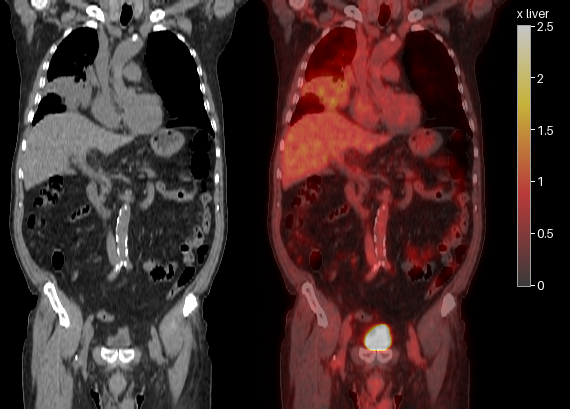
PET/CT with FDG, coronal slice; CT on the left, PET fused with CT on the right.
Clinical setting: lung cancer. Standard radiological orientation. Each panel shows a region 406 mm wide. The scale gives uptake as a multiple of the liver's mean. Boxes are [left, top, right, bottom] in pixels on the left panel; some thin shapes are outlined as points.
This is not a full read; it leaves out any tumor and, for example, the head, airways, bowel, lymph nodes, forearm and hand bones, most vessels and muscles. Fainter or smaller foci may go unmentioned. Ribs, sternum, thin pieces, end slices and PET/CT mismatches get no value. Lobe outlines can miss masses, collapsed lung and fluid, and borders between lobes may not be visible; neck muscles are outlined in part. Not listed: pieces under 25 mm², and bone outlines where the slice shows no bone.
The plane lies in the middle of the trunk.
On this slice:
- Urinary bladder: [108, 328, 129, 349]; peak above 2.5 times the liver's mean, the top of the scale
- Liver: [23, 112, 133, 189]; mean uptake on this slice 1.0 times the whole liver's mean
- Left lower lobe: [171, 109, 213, 133]
- Right lower lobe: outline 42,100 43,105 47,106 48,109 49,103 52,103 53,108 51,108 50,111 44,111 41,118 38,118 33,124 34,116 37,115
- Left upper lobe: [145, 31, 203, 115]; mean uptake 0.2 times the liver's
- Right upper lobe: [48, 28, 97, 77] and [73, 66, 80, 71]; mean uptake 0.5 times the liver's
- Pancreas: [100, 181, 110, 199] and [141, 162, 154, 177]
- Stomach: [150, 128, 183, 158]; mean uptake 0.6 times the liver's
- Left thyroid lobe: [133, 0, 142, 18]
- Right thyroid lobe: [110, 0, 119, 21]; mean uptake 0.5 times the liver's
- Myocardium: outline 138,94 156,94 162,103 164,112 162,124 156,130 150,130 149,133 135,133 134,130 128,130 123,121 124,116 126,121 134,125 135,128 150,128 157,121 156,103 152,99 141,99
- Right atrium: [91, 94, 119, 127]; mean uptake 0.8 times the liver's
- Left ventricle: [124, 97, 157, 127]; mean uptake 0.7 times the liver's
- Aorta: [111, 37, 141, 99] and [116, 197, 129, 258]; mean uptake 0.7 times the liver's
- Left external iliac or femoral artery: [151, 328, 162, 364]
- Left common iliac artery: [124, 259, 131, 268]
- Right common iliac artery: [108, 259, 123, 280]
- Right external iliac or femoral artery: [83, 315, 93, 336]
- Right femoral artery: [74, 356, 78, 364]
- Left femoral vein: [149, 340, 155, 358]
- Right external iliac or femoral vein: [80, 328, 93, 364]
- Inferior vena cava: [107, 231, 116, 261]
- Portal and splenic vein: [74, 153, 93, 174] and [138, 175, 143, 177]
- Pulmonary artery: [122, 66, 140, 80]; mean uptake 0.7 times the liver's
- Right gluteus minimus: [46, 303, 52, 321]
- Left iliopsoas: [160, 300, 183, 355]; mean uptake 0.3 times the liver's
- Right iliopsoas: [59, 293, 82, 358]; mean uptake 0.5 times the liver's
- Left ilium: [184, 293, 196, 314]; mean uptake 0.3 times the liver's
- Left pubic bone near the pubic tubercle: [119, 350, 133, 361]; mean uptake 0.4 times the liver's
- Right ilium: outline 48,281 53,284 58,302 63,311 66,312 69,322 67,327 60,324 58,312 55,311 46,296 44,287; mean uptake 0.4 times the liver's
- Right pubic bone: [101, 350, 116, 361]; mean uptake 0.5 times the liver's
- Left clavicle: [151, 9, 163, 21]
- Right clavicle: [87, 6, 103, 18]; mean uptake 0.3 times the liver's
- Right humerus: [31, 0, 46, 8]
- Right ribs: [85, 22, 94, 27] and [64, 28, 70, 36] and [51, 47, 55, 52] and [43, 62, 48, 68] and [40, 78, 44, 86] and [35, 94, 39, 102] and [28, 112, 33, 121] and [23, 140, 25, 149] and [19, 169, 22, 177]
- Left ribs: [154, 25, 164, 30] and [178, 34, 183, 43] and [190, 50, 194, 55] and [198, 66, 201, 74] and [200, 84, 204, 93] and [204, 100, 208, 111] and [211, 122, 215, 130] and [216, 150, 219, 155] and [215, 175, 218, 183]